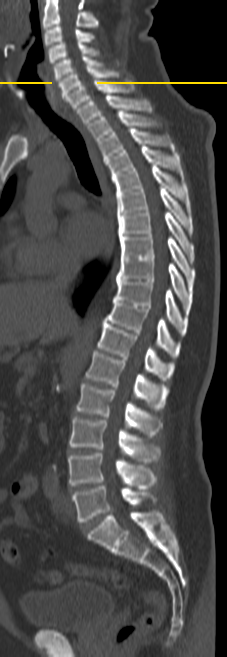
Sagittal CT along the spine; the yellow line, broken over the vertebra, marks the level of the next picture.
The line crosses the C6 vertebral body.
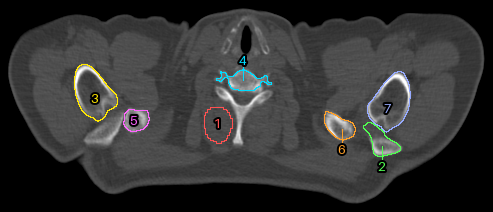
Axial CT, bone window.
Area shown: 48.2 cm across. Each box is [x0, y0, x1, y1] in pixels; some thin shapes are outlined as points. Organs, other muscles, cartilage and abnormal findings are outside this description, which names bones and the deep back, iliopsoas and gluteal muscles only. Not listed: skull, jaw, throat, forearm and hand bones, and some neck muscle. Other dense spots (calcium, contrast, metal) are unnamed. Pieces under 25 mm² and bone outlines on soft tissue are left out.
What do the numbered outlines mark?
1: right deep back muscles (part)
2: left scapula
3: right humerus
4: C6 vertebra
5: right clavicle
6: left clavicle
7: left humerus
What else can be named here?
Part of C7: outline 216,87 223,87 239,105 246,105 255,96 270,90 269,97 253,104 241,119 241,143 232,143 238,129 235,109 229,100 219,97 and [232, 87, 260, 91]
Right scapula: [85, 107, 123, 146]
Left deep back muscles (part): [247, 109, 277, 146]